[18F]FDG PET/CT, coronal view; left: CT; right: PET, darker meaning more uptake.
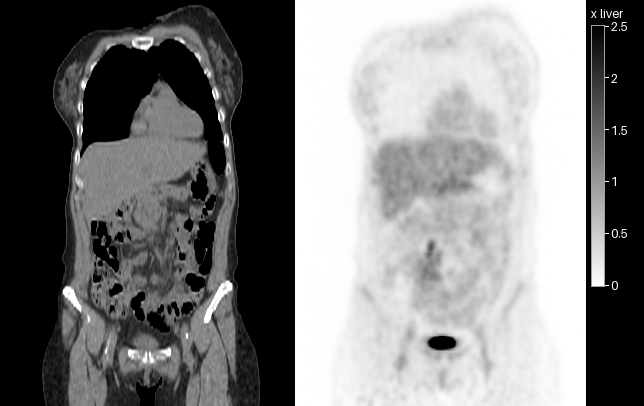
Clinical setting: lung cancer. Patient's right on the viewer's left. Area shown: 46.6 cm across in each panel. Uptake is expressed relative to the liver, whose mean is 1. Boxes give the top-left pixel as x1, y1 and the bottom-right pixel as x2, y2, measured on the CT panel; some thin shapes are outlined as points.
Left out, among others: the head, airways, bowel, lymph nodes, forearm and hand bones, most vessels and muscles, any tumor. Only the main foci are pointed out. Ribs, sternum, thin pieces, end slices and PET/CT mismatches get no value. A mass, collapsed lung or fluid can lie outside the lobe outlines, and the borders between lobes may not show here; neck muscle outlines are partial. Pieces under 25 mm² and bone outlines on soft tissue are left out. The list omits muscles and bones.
The plane lies in the front part of the trunk.
Anatomy and uptake:
Urinary bladder: x1=134 y1=337 x2=157 y2=349; peak above 2.5 times the liver's mean, the top of the scale
Liver: x1=81 y1=137 x2=205 y2=221; here 1.0 times the whole liver's mean
Right lower lobe: x1=83 y1=141 x2=86 y2=149
Right middle lobe: x1=83 y1=91 x2=139 y2=143; mean uptake 0.2 times the liver's
Left upper lobe: x1=149 y1=41 x2=221 y2=140; mean uptake 0.2 times the liver's
Right upper lobe: x1=86 y1=47 x2=156 y2=96; mean uptake 0.2 times the liver's
Pancreas: x1=141 y1=194 x2=163 y2=218
Stomach: x1=162 y1=156 x2=215 y2=199; mean uptake 0.4 times the liver's
Myocardium: outline 179,106 190,106 201,116 204,130 200,136 185,136 181,130 177,130 174,127 172,112 174,109 178,109
Right atrium: x1=135 y1=122 x2=139 y2=127
Left ventricle: x1=178 y1=112 x2=199 y2=133; mean uptake 0.6 times the liver's
Right ventricle: x1=142 y1=84 x2=184 y2=140; mean uptake 0.7 times the liver's
Left external iliac or femoral artery: x1=183 y1=325 x2=188 y2=339
Left femoral artery: x1=188 y1=344 x2=191 y2=355
Right external iliac or femoral artery: outline 112,328 113,336 110,337 107,347 107,358 106,361 103,361 103,353 107,343 108,334 110,333
Left external iliac or femoral vein: x1=181 y1=331 x2=187 y2=355
Right external iliac or femoral vein: x1=108 y1=334 x2=116 y2=358